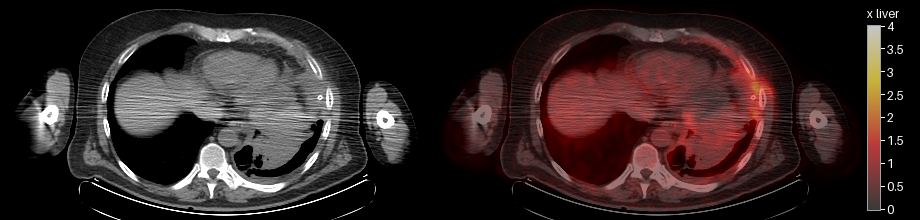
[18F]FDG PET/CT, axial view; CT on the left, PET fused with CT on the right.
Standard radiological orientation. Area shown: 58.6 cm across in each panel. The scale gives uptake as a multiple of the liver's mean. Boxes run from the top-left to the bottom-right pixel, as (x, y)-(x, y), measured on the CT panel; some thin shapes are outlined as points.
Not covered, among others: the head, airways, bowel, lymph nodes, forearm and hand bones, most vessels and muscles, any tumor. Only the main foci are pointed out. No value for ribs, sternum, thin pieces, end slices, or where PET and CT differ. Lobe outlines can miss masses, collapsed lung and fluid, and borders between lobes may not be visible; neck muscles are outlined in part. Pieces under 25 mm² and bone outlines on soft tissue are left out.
Lower chest and upper abdomen.
Liver, (114, 73)-(207, 134), mean uptake on this slice 0.8 times the whole liver's mean. The left lower lobe is at outline (318, 120) (321, 120) (322, 124) (313, 149) (289, 173) (278, 176) (259, 176) (251, 173) (248, 176) (246, 169) (240, 170) (236, 165) (234, 156) (245, 146) (252, 147) (253, 161) (261, 155) (261, 166) (257, 167) (251, 163) (248, 168) (251, 170) (253, 168) (272, 170) (284, 165) (299, 151) (302, 144) (313, 136) (312, 129), mean uptake 0.4 times the liver's. The right lower lobe is at outline (113, 82) (111, 113) (117, 127) (130, 139) (142, 141) (154, 138) (169, 129) (184, 115) (190, 115) (204, 123) (213, 123) (212, 129) (200, 143) (185, 175) (168, 184) (156, 183) (137, 175) (122, 161) (115, 149) (108, 120) (107, 101), mean uptake 0.5 times the liver's. Right middle lobe, outline (168, 35) (176, 35) (193, 42) (184, 45) (179, 50) (176, 62) (166, 63) (158, 68) (135, 66) (115, 78) (133, 54), mean uptake 0.2 times the liver's. The spleen is at (270, 106)-(305, 134), mean uptake 0.8 times the liver's. Stomach (266, 86)-(293, 119): mean uptake 0.3 times the liver's. Myocardium at (243, 61)-(279, 100). Left ventricle at (267, 69)-(270, 73). Right ventricle, (205, 53)-(262, 89), mean uptake 0.7 times the liver's. Aorta (217, 128)-(237, 146): mean uptake 0.8 times the liver's. The inferior vena cava is at (193, 105)-(220, 120), mean uptake 0.8 times the liver's. Left deep back muscles (215, 184)-(250, 200): mean uptake 0.4 times the liver's. Right deep back muscles, (180, 182)-(207, 197), mean uptake 0.4 times the liver's. Left humerus, (377, 110)-(393, 128), mean uptake 0.4 times the liver's. Right humerus (39, 105)-(58, 123): mean uptake 0.3 times the liver's. Sternum: (215, 32)-(231, 41). Vertebrae (parts of two levels), (198, 144)-(236, 188) and (208, 183)-(214, 196), mean uptake 0.8 times the liver's. Right ribs: (119, 47)-(133, 62) and (102, 83)-(108, 101) and (103, 119)-(109, 137) and (119, 161)-(137, 180) and outline (197, 164) (199, 169) (187, 184) (175, 189) (170, 188) (184, 179). Left ribs: (308, 57)-(321, 77) and (327, 88)-(332, 108) and (323, 122)-(329, 138) and (303, 153)-(317, 172) and outline (229, 166) (247, 182) (263, 186) (283, 185) (274, 191) (243, 186) (228, 172).
Focal uptake in the chest, left of the midline, next to the left lower lobe and a left rib, at (317, 107)-(326, 123): peak uptake 1.8 times the liver's mean.